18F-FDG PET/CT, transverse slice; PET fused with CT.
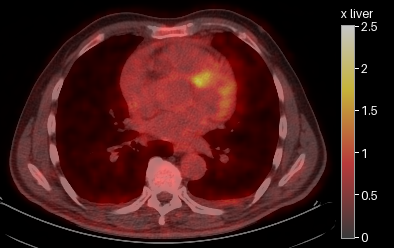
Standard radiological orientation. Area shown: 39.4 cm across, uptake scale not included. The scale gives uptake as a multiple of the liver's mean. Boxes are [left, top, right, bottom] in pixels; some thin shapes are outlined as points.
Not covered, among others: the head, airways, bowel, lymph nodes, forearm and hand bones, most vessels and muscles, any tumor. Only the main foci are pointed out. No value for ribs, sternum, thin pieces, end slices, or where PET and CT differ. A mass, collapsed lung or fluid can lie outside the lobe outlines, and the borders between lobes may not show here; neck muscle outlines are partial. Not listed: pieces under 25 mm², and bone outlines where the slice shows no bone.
Thoracic level.
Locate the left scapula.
Outline 302,154 304,154 304,159 300,168 280,185 279,183 282,178 290,171.
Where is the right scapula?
At [28, 164, 49, 189].
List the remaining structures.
Right lower lobe: [58, 132, 171, 201]; mean uptake 0.4 times the liver's
Left atrium: [148, 106, 206, 140]; mean uptake 0.7 times the liver's
Left ventricle: [197, 89, 217, 110] and [191, 94, 195, 100]
Right ribs: [79, 36, 99, 55] and [52, 79, 62, 100] and [48, 115, 54, 134] and [50, 145, 58, 165] and [61, 178, 81, 206] and outline 145,187 149,190 149,195 143,204 127,212 117,212 117,210 136,202 142,196
Right ventricle: [159, 46, 214, 83]; mean uptake 0.7 times the liver's
Left deep back muscles: [168, 211, 208, 227]; mean uptake 0.4 times the liver's
Right atrium: [119, 55, 150, 106]; mean uptake 0.7 times the liver's
Left upper lobe: [208, 34, 278, 149]; mean uptake 0.3 times the liver's
Right upper lobe: outline 119,36 134,36 119,42 106,62 69,74 85,52 99,43
Myocardium: [191, 66, 236, 118]; mean uptake 1.2 times the liver's
Right deep back muscles: [124, 209, 157, 225]; mean uptake 0.3 times the liver's
Vertebrae (parts of three levels): [148, 189, 160, 203] and [170, 189, 180, 204] and [149, 203, 179, 214] and [159, 216, 163, 223]
Sternum: [152, 26, 187, 38]
Aorta: [181, 152, 205, 179] and [151, 79, 181, 103]; mean uptake 0.7 times the liver's
Left lower lobe: [188, 134, 275, 198]; mean uptake 0.4 times the liver's
Left ribs: [240, 34, 260, 53] and [273, 76, 283, 101] and [279, 117, 286, 138] and [273, 149, 281, 168] and [252, 179, 269, 203] and outline 182,187 185,189 186,195 196,204 220,210 221,212 212,214 193,210 178,194 178,190
Right middle lobe: [57, 37, 141, 146]; mean uptake 0.3 times the liver's